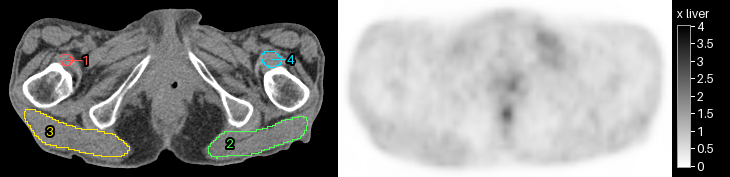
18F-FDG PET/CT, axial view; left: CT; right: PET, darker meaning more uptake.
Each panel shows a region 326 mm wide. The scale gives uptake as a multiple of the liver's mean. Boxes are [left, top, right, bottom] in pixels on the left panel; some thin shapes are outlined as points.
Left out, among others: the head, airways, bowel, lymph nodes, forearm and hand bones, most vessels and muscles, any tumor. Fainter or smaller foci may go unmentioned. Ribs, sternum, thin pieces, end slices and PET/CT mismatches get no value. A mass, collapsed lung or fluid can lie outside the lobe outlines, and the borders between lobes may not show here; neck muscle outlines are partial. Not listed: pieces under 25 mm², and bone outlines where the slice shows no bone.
Pelvic level.
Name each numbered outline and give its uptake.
1: right iliopsoas
2: left gluteus maximus, mean uptake 0.8 times the liver's
3: right gluteus maximus, mean uptake 0.9 times the liver's
4: left iliopsoas, mean uptake 0.6 times the liver's
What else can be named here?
Left inferior pubic (ischiopubic) ramus and ischium: outline 185,51 194,54 230,96 252,106 251,115 244,124 236,127 228,122 221,97 202,79; mean uptake 0.6 times the liver's
Right inferior pubic (ischiopubic) ramus and ischium: outline 147,56 150,56 149,61 121,97 114,122 98,127 91,119 91,106 109,99; mean uptake 0.6 times the liver's
Left femur: [263, 67, 309, 111]; mean uptake 0.6 times the liver's
Right femur: [22, 63, 72, 107]; mean uptake 0.6 times the liver's
There is increased uptake outside the named organs at [165, 109, 172, 118] (peak uptake 2.6 times the liver's mean).